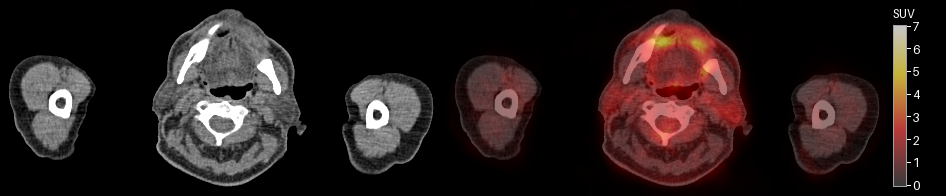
FDG PET/CT, axial slice; CT on the left, PET fused with CT on the right.
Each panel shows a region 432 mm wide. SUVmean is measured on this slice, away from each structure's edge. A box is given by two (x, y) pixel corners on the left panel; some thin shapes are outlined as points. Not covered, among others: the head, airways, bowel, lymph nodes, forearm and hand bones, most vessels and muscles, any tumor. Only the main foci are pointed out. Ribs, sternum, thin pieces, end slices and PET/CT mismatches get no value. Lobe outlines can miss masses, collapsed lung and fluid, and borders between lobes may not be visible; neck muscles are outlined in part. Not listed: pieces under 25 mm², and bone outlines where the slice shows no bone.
Level of the upper cervical spine.
[{"structure": "left humerus", "location": "(366, 100)-(388, 129)", "uptake": "SUVmean 0.8"}, {"structure": "right humerus", "location": "(49, 89)-(71, 118)", "uptake": "SUVmean 0.8"}, {"structure": "cervical vertebra", "location": "outline (203, 100) (227, 102) (232, 107) (247, 110) (238, 127) (230, 116) (214, 113) (208, 117) (208, 127) (214, 133) (224, 134) (219, 144) (199, 118) (202, 113) (197, 109) (197, 103)", "uptake": "SUVmean 1.9"}]
There is a focus of increased uptake at the level of the upper neck, over 4 cm in front of the spine, near the midline (peak SUV 5.4 in this picture), at (203, 35)-(232, 48). A focus of increased uptake lies at the level of the upper neck, over 4 cm in front of the spine, at (243, 37)-(259, 50); peak SUV 4.7 in this picture. A focus of increased uptake lies at the level of the upper neck, left of the midline, in front of the spine, at (255, 66)-(262, 75); peak SUV 3.8 in this picture.